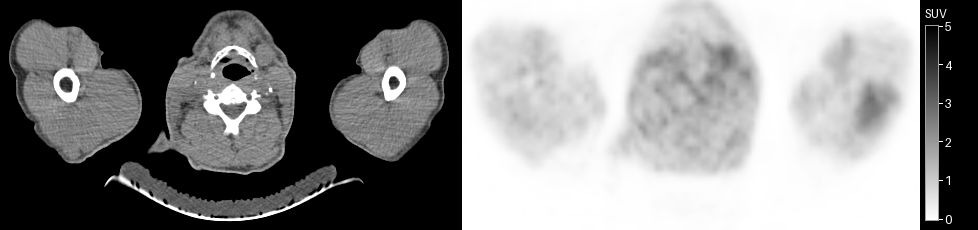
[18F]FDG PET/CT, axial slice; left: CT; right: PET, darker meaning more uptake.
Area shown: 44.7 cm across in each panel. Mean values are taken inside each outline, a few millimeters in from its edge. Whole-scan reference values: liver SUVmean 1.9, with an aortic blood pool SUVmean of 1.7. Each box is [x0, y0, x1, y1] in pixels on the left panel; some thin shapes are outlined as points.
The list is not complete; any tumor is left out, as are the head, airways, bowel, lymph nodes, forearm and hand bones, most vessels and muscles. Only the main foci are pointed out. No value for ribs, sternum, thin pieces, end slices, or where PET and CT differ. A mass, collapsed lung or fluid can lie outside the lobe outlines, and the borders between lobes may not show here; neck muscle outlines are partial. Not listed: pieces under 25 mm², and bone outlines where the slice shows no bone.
The slice passes through the middle of the neck.
Structures:
Left humerus: [382, 66, 405, 100]; mean SUV 0.9
Right humerus: [54, 68, 78, 102]; mean SUV 0.8
Cervical vertebra: outline 231,84 239,87 247,100 218,103 219,110 231,120 236,120 245,111 252,100 252,91 259,95 253,98 259,104 259,110 241,118 236,134 226,133 223,118 209,113 203,106 208,91 219,94; mean SUV 1.8
Focal uptake in the left arm or shoulder, at [406, 97, 411, 105]: SUV up to 2.8 here.